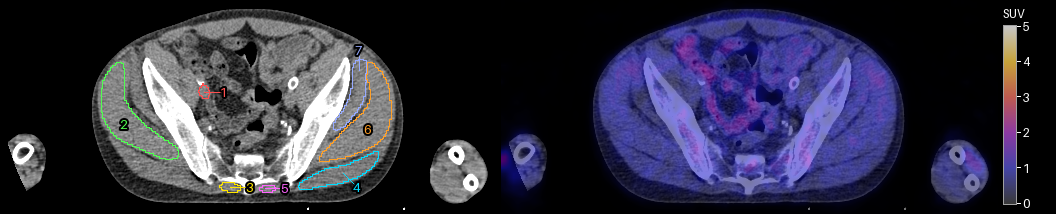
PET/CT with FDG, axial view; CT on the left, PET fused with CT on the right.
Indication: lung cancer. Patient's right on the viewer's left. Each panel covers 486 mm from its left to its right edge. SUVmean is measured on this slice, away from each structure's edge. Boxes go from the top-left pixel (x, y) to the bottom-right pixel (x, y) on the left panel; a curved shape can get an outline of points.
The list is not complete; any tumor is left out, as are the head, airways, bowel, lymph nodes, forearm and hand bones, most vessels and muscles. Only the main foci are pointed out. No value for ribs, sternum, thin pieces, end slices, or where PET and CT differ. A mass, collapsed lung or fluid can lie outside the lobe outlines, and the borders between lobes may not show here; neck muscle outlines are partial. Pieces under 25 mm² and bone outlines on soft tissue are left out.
Pelvic level.
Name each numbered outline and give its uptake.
1: right iliac vein
2: right gluteus medius, mean SUV 0.9
3: right paraspinal muscles
4: left gluteus maximus, mean SUV 0.8
5: left paraspinal muscles
6: left gluteus medius, mean SUV 1.0
7: left gluteus minimus, mean SUV 1.0
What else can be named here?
Left iliac artery: (289, 76) to (298, 89)
Right iliac artery: (196, 73) to (203, 84)
Left iliac vein: (284, 90) to (295, 107)
Right gluteus maximus: outline (115, 139) (153, 162) (191, 174) (205, 187) (187, 189) (139, 175) (119, 155) (113, 142); mean SUV 0.8
Right gluteus minimus: outline (132, 57) (137, 59) (144, 93) (163, 123) (163, 132) (142, 115) (130, 96) (129, 60); mean SUV 0.8
Left iliopsoas muscle: (295, 43) to (345, 104); mean SUV 0.8
Right iliopsoas muscle: (145, 45) to (197, 102); mean SUV 0.8
Left iliac bone: outline (346, 57) (349, 78) (342, 107) (318, 143) (306, 169) (289, 184) (287, 174) (293, 158) (293, 137) (298, 133) (310, 103); mean SUV 1.1
Right iliac bone: outline (145, 57) (191, 110) (203, 136) (201, 153) (208, 171) (206, 179) (190, 169) (169, 128) (156, 113) (142, 72); mean SUV 1.1
Sacrum: (202, 139) to (292, 193); mean SUV 1.0